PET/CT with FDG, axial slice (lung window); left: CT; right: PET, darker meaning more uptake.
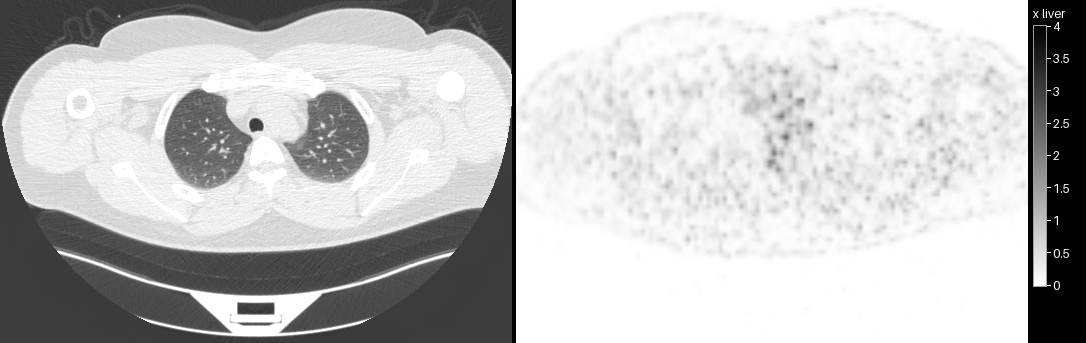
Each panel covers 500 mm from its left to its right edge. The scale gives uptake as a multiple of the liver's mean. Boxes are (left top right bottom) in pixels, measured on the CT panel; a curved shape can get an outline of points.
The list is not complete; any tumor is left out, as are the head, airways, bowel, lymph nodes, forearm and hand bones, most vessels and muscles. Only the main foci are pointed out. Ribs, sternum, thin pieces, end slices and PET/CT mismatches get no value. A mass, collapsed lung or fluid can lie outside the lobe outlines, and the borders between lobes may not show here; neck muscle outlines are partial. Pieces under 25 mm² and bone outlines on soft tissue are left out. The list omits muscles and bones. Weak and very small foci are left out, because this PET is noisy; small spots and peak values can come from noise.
The slice passes through the chest.
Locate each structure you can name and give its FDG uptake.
Structures:
Left upper lobe: (284 94 367 182); mean uptake 0.3 times the liver's
Right upper lobe: (166 91 251 187); mean uptake 0.2 times the liver's
Aorta: (259 99 294 133)